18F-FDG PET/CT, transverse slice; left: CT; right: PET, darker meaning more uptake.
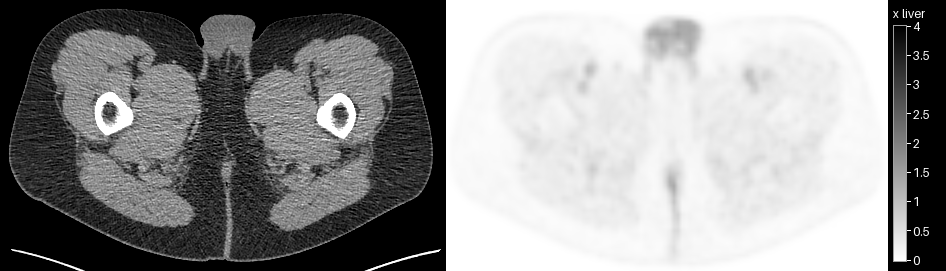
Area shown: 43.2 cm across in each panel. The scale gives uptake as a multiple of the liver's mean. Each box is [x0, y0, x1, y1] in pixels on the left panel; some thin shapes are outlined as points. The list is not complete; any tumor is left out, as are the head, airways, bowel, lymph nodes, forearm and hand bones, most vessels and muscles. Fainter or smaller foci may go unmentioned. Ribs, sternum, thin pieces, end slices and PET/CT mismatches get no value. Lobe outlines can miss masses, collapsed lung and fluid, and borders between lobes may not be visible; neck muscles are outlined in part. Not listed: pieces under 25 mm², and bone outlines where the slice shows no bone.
Upper thighs.
The left gluteus maximus is at [274, 155, 369, 228], mean uptake 0.3 times the liver's. The right gluteus maximus is at [79, 155, 190, 224], mean uptake 0.3 times the liver's. The left femur is at [316, 92, 355, 138], mean uptake 0.2 times the liver's. Right femur [95, 91, 133, 135]: mean uptake 0.2 times the liver's.